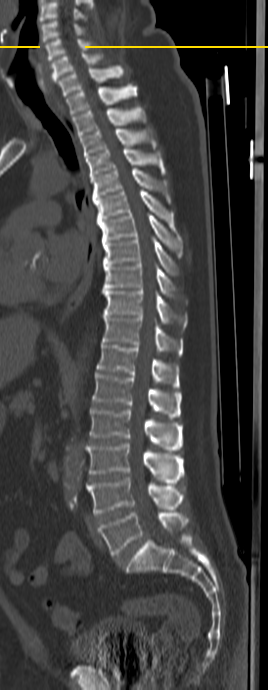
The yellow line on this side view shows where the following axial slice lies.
Level: C5.
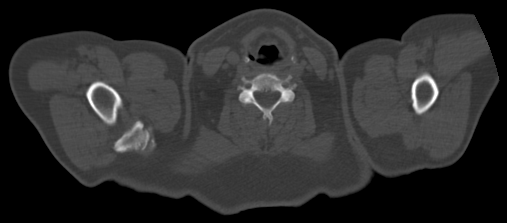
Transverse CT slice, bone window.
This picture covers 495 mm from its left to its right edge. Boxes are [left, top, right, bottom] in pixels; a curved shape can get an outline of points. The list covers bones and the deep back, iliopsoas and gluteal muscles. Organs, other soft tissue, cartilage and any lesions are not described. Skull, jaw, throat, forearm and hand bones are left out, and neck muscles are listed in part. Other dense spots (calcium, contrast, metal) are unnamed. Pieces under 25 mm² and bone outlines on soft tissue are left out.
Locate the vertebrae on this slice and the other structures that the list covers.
C5 vertebra: [238, 74, 295, 123]. The right clavicle is at [145, 129, 154, 149]. Left humerus: [411, 72, 438, 115]. Right humerus: [86, 80, 123, 125]. The right scapula is at [113, 121, 145, 152].